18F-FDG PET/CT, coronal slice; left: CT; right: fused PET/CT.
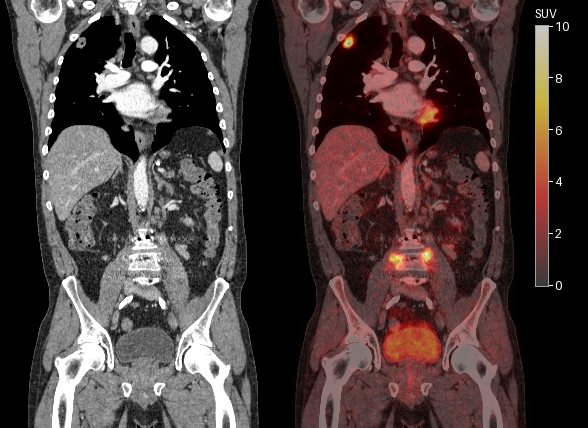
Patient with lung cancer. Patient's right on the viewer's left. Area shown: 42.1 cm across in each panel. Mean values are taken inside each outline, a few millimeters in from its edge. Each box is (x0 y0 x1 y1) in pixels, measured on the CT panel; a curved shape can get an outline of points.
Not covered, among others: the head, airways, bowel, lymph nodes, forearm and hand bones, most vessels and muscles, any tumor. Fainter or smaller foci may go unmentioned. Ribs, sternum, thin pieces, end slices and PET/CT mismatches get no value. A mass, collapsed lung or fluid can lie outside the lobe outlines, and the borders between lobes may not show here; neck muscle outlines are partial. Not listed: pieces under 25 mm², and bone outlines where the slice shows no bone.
The plane lies in the middle of the trunk.
Left adrenal gland: (154 174 171 193). Right adrenal gland at (112 161 122 178). Urinary bladder, (116 329 173 361), peak SUV 5.5 in this picture. The liver is at (47 125 120 220), SUVmean about 2.0. Left lower lobe, outline 192,116 217,119 224,149 218,135 208,126 187,125 175,128 166,143 153,151 151,144 155,139 157,127 170,122 172,119 180,120, SUVmean about 0.5. Right lower lobe, outline 108,102 112,104 117,115 122,120 119,130 133,133 136,151 138,152 134,160 113,145 110,134 103,126 89,123 74,123 64,126 58,131 48,147 48,140 52,131 51,123 54,117 77,109 99,109, SUVmean about 0.5. Right middle lobe, (54 87 106 116), SUVmean about 0.6. The left upper lobe is at (146 15 216 119), SUVmean about 0.6. The right upper lobe is at (56 16 119 95), SUVmean about 0.5. Pancreas: (164 170 174 176). The spleen is at (208 151 222 171), SUVmean about 1.4. The stomach is at (160 150 168 156). The myocardium is at (160 110 166 115), peak SUV 6.0 in this picture. Left atrium, (117 82 153 115), SUVmean about 1.8. Aorta, (134 156 148 208) and (141 37 157 51), SUVmean about 2.0. The left iliac artery is at (159 297 164 306). Right iliac artery at (118 296 131 308). Left iliac vein (134 285 159 299) and (168 311 176 328): SUVmean about 1.2. Right iliac vein, (123 279 133 295) and (112 311 117 323), SUVmean about 1.2. The inferior vena cava is at (123 126 126 130). The portal and splenic vein is at (157 168 164 171). The pulmonary artery is at (103 69 128 87) and (142 60 155 71), SUVmean about 1.8. The left gluteus medius is at (221 292 241 353), SUVmean about 1.1. Right gluteus medius (45 290 69 355): SUVmean about 1.1. The left gluteus minimus is at (211 309 227 356), SUVmean about 1.2. Right gluteus minimus, (61 302 79 348), SUVmean about 1.1. The left iliopsoas is at outline 159,236 164,237 167,245 183,267 187,287 186,299 188,301 199,296 213,282 211,300 199,315 185,327 179,323 179,318 165,291 163,279 164,272 168,267 168,259 165,247 158,242, SUVmean about 1.0. Right iliopsoas, outline 120,251 122,251 117,267 120,271 124,271 122,285 119,288 119,293 105,325 101,325 90,311 85,308 79,297 78,285 85,296 96,302 100,295 104,270, SUVmean about 0.8. Left ilium and acetabulum, outline 217,277 221,277 227,282 227,288 211,313 208,326 208,338 211,345 208,349 196,347 181,355 180,368 177,370 175,361 182,333 209,305 214,295 214,281, SUVmean about 1.3. The left inferior pubic (ischiopubic) ramus is at (153 381 164 395). Right ilium and acetabulum, outline 69,276 75,279 76,293 84,308 105,329 113,357 112,368 107,365 105,351 103,353 94,346 80,345 78,340 82,330 80,318 76,306 62,284 63,279, SUVmean about 1.3. Right inferior pubic (ischiopubic) ramus at (121 382 131 396). Left clavicle: (167 2 177 10). Right clavicle: (83 1 93 8). The left femur is at (184 345 235 427), SUVmean about 0.6. Right femur, (52 342 103 427), SUVmean about 0.6. The left humerus is at (204 0 231 20), SUVmean about 0.5. The right humerus is at (31 0 61 23), SUVmean about 0.6. Right scapula at (67 0 72 5). The vertebrae (parts of four levels) are at (124 3 136 13) and (132 229 155 248) and (128 252 159 269) and (132 277 158 284), SUVmean about 1.8 outside the focus. Right ribs: (88 13 99 21) and (70 34 77 40) and (59 56 62 63) and (54 77 58 83) and (50 93 54 101) and (48 109 53 117) and (45 127 50 134) and (43 144 47 154) and (43 170 47 178) and (46 201 50 209). Left ribs: (164 15 176 23) and (186 34 195 40) and (201 52 205 60) and (208 72 213 79) and (212 87 217 93) and (216 102 221 111) and (219 119 224 128) and (223 138 227 146) and (226 161 230 170) and (228 191 231 198) and (228 226 231 229).
A focus of increased uptake lies in the right lung field, in or next to the right upper lobe, at (74 32 87 47); peak SUV 9.5 in this picture. Focal uptake in the abdomen, left of the midline, next to the spine and the left psoas, at (154 247 165 265): peak SUV 9.4 in this picture. Focal uptake at the edge of the spine, at (121 252 137 268): peak SUV 7.6 in this picture. At the edge of a vertebra, degenerative change or muscle can take up FDG; infection, inflammation or a tumor can look the same.